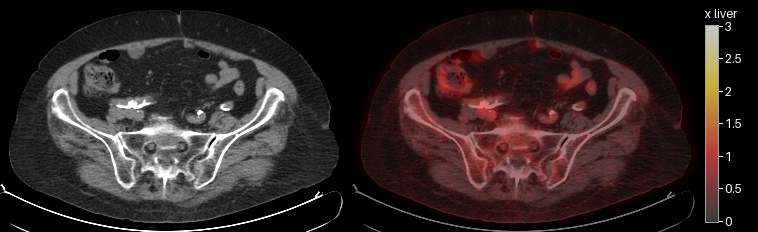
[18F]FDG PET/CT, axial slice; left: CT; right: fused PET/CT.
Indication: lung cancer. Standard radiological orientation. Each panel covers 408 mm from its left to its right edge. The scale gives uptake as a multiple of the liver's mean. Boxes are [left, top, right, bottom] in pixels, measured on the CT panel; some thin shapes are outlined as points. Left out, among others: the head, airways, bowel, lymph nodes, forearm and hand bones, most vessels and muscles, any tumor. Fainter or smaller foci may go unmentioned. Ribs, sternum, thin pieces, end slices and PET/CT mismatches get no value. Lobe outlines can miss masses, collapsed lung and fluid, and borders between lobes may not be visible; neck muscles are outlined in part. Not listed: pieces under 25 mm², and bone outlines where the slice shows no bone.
The slice passes through the pelvis.
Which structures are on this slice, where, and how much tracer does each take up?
[{"structure": "left iliac artery", "location": "[222, 102, 232, 110]"}, {"structure": "right iliac artery", "location": "[112, 99, 147, 107]"}, {"structure": "left iliac vein", "location": "[188, 116, 204, 123]"}, {"structure": "right iliac vein", "location": "[125, 109, 140, 119]"}, {"structure": "left deep back muscles", "location": "[169, 183, 190, 201]", "uptake": "mean uptake 0.3 times the liver's"}, {"structure": "right deep back muscles", "location": "[135, 176, 159, 198]", "uptake": "mean uptake 0.4 times the liver's"}, {"structure": "left gluteus maximus", "location": "[202, 158, 271, 199]", "uptake": "mean uptake 0.3 times the liver's"}, {"structure": "right gluteus maximus", "location": "[75, 160, 118, 192]", "uptake": "mean uptake 0.3 times the liver's"}, {"structure": "left gluteus medius", "location": "outline 281,112 286,115 289,125 284,142 278,150 249,155 228,166 222,166 228,151 264,131", "uptake": "mean uptake 0.3 times the liver's"}, {"structure": "right gluteus medius", "location": "[48, 120, 109, 165]", "uptake": "mean uptake 0.4 times the liver's"}, {"structure": "left iliopsoas", "location": "[211, 99, 261, 132]", "uptake": "mean uptake 0.3 times the liver's"}, {"structure": "right iliopsoas", "location": "[77, 107, 124, 133]", "uptake": "mean uptake 0.4 times the liver's"}, {"structure": "left ilium", "location": "outline 271,88 279,90 283,97 277,103 274,113 265,122 237,137 223,153 212,180 199,188 195,187 199,175 198,164 209,154 214,135 233,132 250,122 259,112 266,93", "uptake": "mean uptake 0.4 times the liver's"}, {"structure": "right ilium", "location": "outline 61,88 66,90 73,111 84,123 106,134 118,134 124,155 134,161 134,183 129,188 118,182 106,145 87,131 59,118 52,111 53,96", "uptake": "mean uptake 0.6 times the liver's"}, {"structure": "sacrum", "location": "[119, 118, 213, 189]", "uptake": "mean uptake 0.5 times the liver's"}]